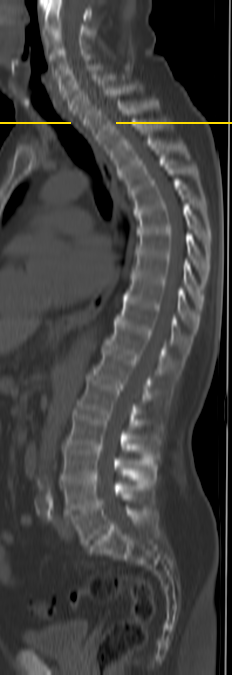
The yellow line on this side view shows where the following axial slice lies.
The slice is at T1.
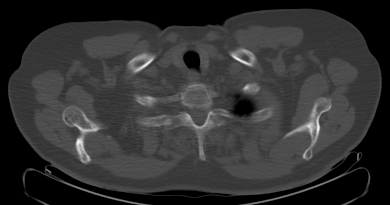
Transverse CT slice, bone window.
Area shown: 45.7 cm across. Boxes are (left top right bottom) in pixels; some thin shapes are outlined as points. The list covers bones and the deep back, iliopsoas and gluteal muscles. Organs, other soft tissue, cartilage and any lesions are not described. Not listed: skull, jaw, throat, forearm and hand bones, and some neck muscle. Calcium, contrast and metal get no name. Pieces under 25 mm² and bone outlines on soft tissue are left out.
| Structure | Location |
|---|---|
| part of C7 | (185 84 204 91) |
| T1 vertebra | (182 88 212 107) |
| part of T2 | outline 210,111 226,123 208,129 203,135 203,160 199,156 199,142 194,130 187,125 170,129 165,127 172,117 181,112 188,114 195,125 201,126 |
| left 1st rib | (242 83 258 94) |
| left 2nd rib | (252 108 272 121) and (217 109 231 117) |
| right 1st rib | (135 96 173 107) |
| right 2nd rib | (140 115 169 125) |
| left clavicle | (232 48 256 67) |
| right clavicle | (128 53 153 73) |
| left scapula | outline 319,97 329,98 331,107 319,117 319,135 310,158 306,159 303,154 310,144 310,136 306,132 287,134 305,121 314,101 |
| right scapula | (62 105 101 162) |
| left deep back muscles | (206 128 233 155) |
| right deep back muscles | (165 127 194 154) |